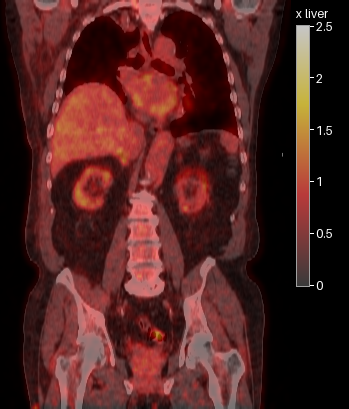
FDG PET/CT, coronal slice; fused image.
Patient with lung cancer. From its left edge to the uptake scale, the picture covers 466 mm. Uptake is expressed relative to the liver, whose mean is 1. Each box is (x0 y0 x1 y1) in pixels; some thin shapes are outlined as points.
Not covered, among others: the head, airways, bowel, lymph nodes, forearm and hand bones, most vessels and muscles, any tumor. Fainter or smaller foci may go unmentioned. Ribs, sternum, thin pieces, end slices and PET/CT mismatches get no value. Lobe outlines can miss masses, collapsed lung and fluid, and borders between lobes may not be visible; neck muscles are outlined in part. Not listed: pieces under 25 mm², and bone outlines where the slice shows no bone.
The plane lies in the middle of the trunk.
Outlined structures:
Right adrenal: (117 156 129 168)
Left kidney: (174 178 206 211); about 0.8 x liver
Right kidney: (72 169 113 208); about 1.1 x liver
Liver: (51 84 129 177); here 1.0 times the whole liver's mean
Lower lobe of the left lung: (172 66 236 136); about 0.3 x liver
Lower lobe of the right lung: outline 105,69 111,69 112,75 114,72 118,72 117,80 122,93 126,97 126,102 123,102 116,90 112,90 112,87 108,86 107,83 100,83 99,80 78,83 77,86 71,87 69,93 65,93 65,84 70,84 76,78 84,78 85,75 90,75 91,72 104,72
Middle lobe of the right lung: (112 69 116 74)
Upper lobe of the left lung: (162 12 224 71); about 0.3 x liver
Upper lobe of the right lung: (67 16 138 83); about 0.2 x liver
Spleen: (219 131 237 164) and (227 169 236 177); about 0.7 x liver
Stomach with its contents: (179 137 187 146)
Left atrium: (130 78 170 115); about 0.9 x liver
Aorta: (145 131 171 177) and (155 37 174 58); about 0.8 x liver
IVC: (124 125 143 158) and (141 119 146 121); about 0.8 x liver
Portal or splenic vein: (202 150 208 152)
Pulmonary artery: (169 59 182 68) and (122 69 136 77)
Left gluteus medius: (207 269 242 346); about 0.4 x liver
Right gluteus medius: (41 287 66 358); about 0.4 x liver
Left gluteus minimus: outline 204,300 210,303 214,309 220,330 223,331 227,343 225,349 219,346 218,340 210,330 209,322 204,314; about 0.5 x liver
Right gluteus minimus: (59 300 78 352); about 0.5 x liver
Left psoas muscle: (158 209 182 280); about 0.4 x liver
Left iliopsoas muscle: (183 275 198 292)
Right iliopsoas muscle: outline 119,222 124,225 125,234 124,271 116,286 111,290 107,305 103,311 97,311 88,302 85,302 78,289 77,281 78,278 85,278 91,287 101,286 105,265; about 0.5 x liver
Left iliac bone and acetabulum: outline 208,256 210,259 215,259 215,264 207,272 200,297 200,305 206,327 212,339 209,342 197,342 196,346 188,350 188,355 193,359 193,367 188,367 184,361 183,364 179,364 180,350 186,327 184,303 187,297 192,297 193,293 201,286 200,269; about 0.5 x liver
Left ischiopubic ramus: (163 378 173 392)
Right iliac bone and acetabulum: outline 63,269 68,269 70,272 77,292 80,293 82,299 102,315 110,349 113,353 113,364 111,364 108,353 103,352 98,346 94,346 93,342 84,342 83,346 81,342 77,342 79,325 75,300 70,290 63,283 57,283 56,280; about 0.5 x liver
Right ischiopubic ramus: (124 381 132 392)
Sacrum: (130 284 162 296); about 0.6 x liver
Left clavicle: (195 0 201 2)
Left femur: (188 340 244 408); about 0.3 x liver
Right femur: (56 340 105 408); about 0.4 x liver
Left humerus: (231 0 258 15); about 0.1 x liver
Right humerus: (34 0 58 8); about 0.2 x liver
Left scapula: (215 0 220 8) and (235 12 244 18)
Right scapula: (71 0 77 5)
Vertebrae (parts of 7 levels): (139 0 160 15) and (141 16 157 27) and (141 181 144 183) and (137 190 153 199) and (128 200 154 218) and (128 222 157 239) and (128 244 160 264) and (128 269 161 286); about 0.8 x liver
Right ribs: (103 0 138 11) and (83 19 93 24) and (73 31 79 40) and (66 50 71 58) and (60 72 65 80) and (56 91 61 96) and (53 103 57 115) and (47 125 53 136) and (47 153 50 161) and (48 181 50 189)
Left ribs: (161 0 192 11) and (161 16 162 21) and (202 19 212 27) and (216 34 222 43) and (224 53 228 65) and (228 72 232 83) and (230 94 236 102) and (235 109 239 118) and (237 128 242 139) and (241 153 245 161) and (240 184 245 189) and (231 212 234 221)